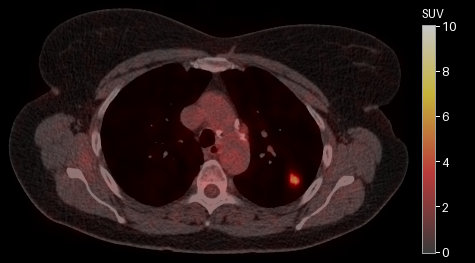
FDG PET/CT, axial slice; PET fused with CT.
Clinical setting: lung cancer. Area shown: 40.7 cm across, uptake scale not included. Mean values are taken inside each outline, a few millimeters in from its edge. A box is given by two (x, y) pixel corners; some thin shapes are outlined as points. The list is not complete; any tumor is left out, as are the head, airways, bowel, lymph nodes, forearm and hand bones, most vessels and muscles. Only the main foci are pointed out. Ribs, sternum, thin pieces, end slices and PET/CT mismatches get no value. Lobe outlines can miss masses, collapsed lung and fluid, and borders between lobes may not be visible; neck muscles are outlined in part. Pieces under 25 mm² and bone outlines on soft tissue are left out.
Thoracic level.
| Structure | Location | Uptake |
|---|---|---|
| left lower lobe | (235, 175)-(306, 206) | SUVmean about 0.5 |
| left upper lobe | (224, 69)-(322, 186) | SUVmean about 0.5 |
| right upper lobe | (101, 66)-(209, 205) | SUVmean about 0.4 |
| aorta | (200, 93)-(249, 174) | SUVmean about 1.7 |
| left deep back muscles | (213, 206)-(248, 226) | SUVmean about 0.8 |
| right deep back muscles | (172, 204)-(205, 225) | SUVmean about 0.8 |
| left scapula | outline (343, 176) (351, 176) (353, 180) (337, 188) (328, 202) (297, 228) (305, 217) (325, 202) | - |
| right scapula | outline (68, 168) (78, 169) (91, 192) (112, 207) (123, 221) (119, 221) (108, 206) (95, 199) (81, 179) (69, 176) (67, 173) | - |
| sternum | (195, 57)-(230, 71) | - |
| vertebra | outline (207, 161) (219, 164) (225, 173) (225, 191) (239, 198) (242, 206) (224, 202) (209, 211) (196, 200) (186, 205) (181, 203) (198, 191) (198, 173) | SUVmean about 1.5 |
| right ribs | (98, 89)-(119, 115) and (92, 132)-(100, 155) and (101, 167)-(122, 197) | - |
| left ribs | (307, 107)-(323, 129) and (323, 146)-(331, 166) and (300, 178)-(320, 205) | - |
Focal uptake in the left lung field, in or next to the left upper lobe, at (290, 175)-(298, 184): peak SUV 5.3 in this picture.